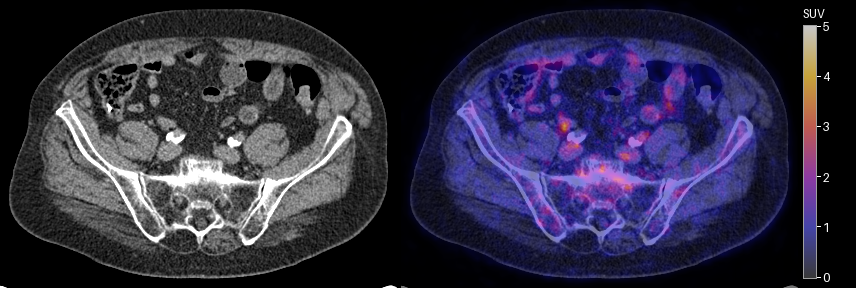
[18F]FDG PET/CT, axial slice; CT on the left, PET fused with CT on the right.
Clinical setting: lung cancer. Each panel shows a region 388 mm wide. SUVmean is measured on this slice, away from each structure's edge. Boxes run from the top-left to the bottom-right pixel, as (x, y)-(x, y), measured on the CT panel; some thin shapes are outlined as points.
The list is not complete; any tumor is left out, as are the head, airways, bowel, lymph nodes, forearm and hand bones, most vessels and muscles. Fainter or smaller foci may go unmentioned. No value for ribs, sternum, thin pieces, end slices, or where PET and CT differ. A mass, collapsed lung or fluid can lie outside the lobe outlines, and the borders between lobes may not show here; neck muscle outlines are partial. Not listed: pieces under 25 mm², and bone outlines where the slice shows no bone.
Pelvis.
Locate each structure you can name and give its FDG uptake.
The left iliac artery is at (229, 134)-(244, 145). Right iliac artery: (167, 131)-(183, 142). Left iliac vein, (215, 146)-(241, 163), SUVmean about 1.9. The right iliac vein is at (156, 143)-(178, 160), SUVmean about 1.8. Left deep back muscles, (207, 231)-(234, 251), SUVmean about 0.6. Right deep back muscles (169, 234)-(192, 253): SUVmean about 0.3. Left gluteus maximus, (267, 217)-(314, 242), SUVmean about 0.6. Right gluteus maximus outline (56, 198) (66, 198) (120, 218) (135, 229) (140, 242) (137, 247) (127, 247) (68, 217) (56, 206): SUVmean about 0.5. Left gluteus medius, outline (349, 143) (352, 146) (352, 165) (345, 190) (334, 199) (310, 206) (288, 219) (276, 219) (276, 211) (284, 198) (299, 183) (326, 169) (342, 147), SUVmean about 0.8. Right gluteus medius (45, 137)-(123, 210): SUVmean about 0.8. Right gluteus minimus outline (58, 123) (66, 127) (78, 150) (101, 174) (93, 173) (75, 162) (56, 133): SUVmean about 0.6. The left iliopsoas is at (244, 123)-(329, 176), SUVmean about 0.9. Right iliopsoas, (81, 115)-(157, 168), SUVmean about 0.9. Left ilium outline (336, 115) (343, 115) (351, 124) (349, 136) (325, 162) (286, 189) (266, 228) (254, 242) (245, 245) (239, 231) (258, 205) (265, 180) (291, 177) (312, 163) (322, 153): SUVmean about 1.2. The right ilium is at outline (67, 100) (71, 101) (92, 145) (116, 166) (138, 175) (141, 196) (157, 218) (160, 226) (157, 230) (163, 232) (157, 242) (142, 233) (112, 178) (79, 150) (70, 127) (56, 113), SUVmean about 1.2. Sacrum (141, 160)-(263, 242): SUVmean about 1.2.